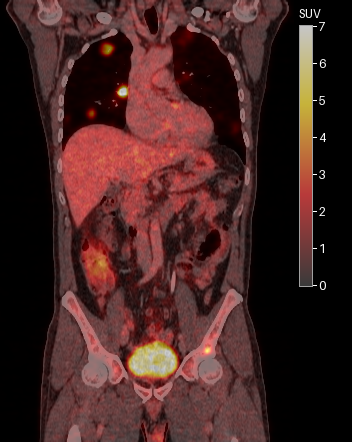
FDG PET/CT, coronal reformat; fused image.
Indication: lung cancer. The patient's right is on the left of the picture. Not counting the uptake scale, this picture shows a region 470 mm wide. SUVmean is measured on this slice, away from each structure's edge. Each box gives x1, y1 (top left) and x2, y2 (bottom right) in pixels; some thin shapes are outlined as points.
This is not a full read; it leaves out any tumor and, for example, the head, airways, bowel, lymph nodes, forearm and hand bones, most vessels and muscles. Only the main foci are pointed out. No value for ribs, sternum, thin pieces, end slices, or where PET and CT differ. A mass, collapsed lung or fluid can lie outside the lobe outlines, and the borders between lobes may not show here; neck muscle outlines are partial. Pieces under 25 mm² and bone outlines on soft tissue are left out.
The plane lies in the middle of the trunk.
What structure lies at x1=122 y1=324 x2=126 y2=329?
Right iliac artery.
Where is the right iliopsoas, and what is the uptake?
At x1=81 y1=294 x2=122 y2=353 and x1=83 y1=391 x2=96 y2=409; SUVmean 0.8.
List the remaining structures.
Right thyroid lobe: x1=138 y1=0 x2=143 y2=8
Left upper lobe: x1=171 y1=30 x2=239 y2=132; SUVmean 0.4
Right lower lobe: outline 74,114 85,114 88,120 93,120 95,116 104,116 123,124 123,126 120,128 112,123 81,124 62,143 64,118 67,120 68,116 73,116; SUVmean 0.4
Urinary bladder: x1=128 y1=346 x2=176 y2=379; peak above SUV 7, the top of the scale
Stomach: x1=185 y1=152 x2=214 y2=181; SUVmean 1.7
Right ventricle: x1=156 y1=135 x2=167 y2=143
Right common iliac artery: outline 152,262 157,262 157,269 148,280 144,280 139,284 140,279 146,272 149,271; SUVmean 1.5
Left thyroid lobe: x1=157 y1=4 x2=160 y2=12
Right ilium and acetabulum: outline 68,290 73,294 101,347 109,354 117,356 129,379 124,377 116,383 112,383 100,364 90,362 88,359 89,350 83,331 79,327 76,318 62,304 62,296; SUVmean 1.4
Left external iliac vein: x1=178 y1=339 x2=185 y2=353
Pancreas: x1=121 y1=187 x2=146 y2=222 and x1=165 y1=174 x2=203 y2=190; SUVmean 1.9
Right gluteus minimus: x1=69 y1=315 x2=82 y2=359; SUVmean 0.8
Right middle lobe: x1=64 y1=92 x2=124 y2=123; SUVmean 0.3
Left lower lobe: x1=220 y1=125 x2=244 y2=162; SUVmean 0.3
Right external iliac vein: x1=120 y1=330 x2=127 y2=345; SUVmean 1.4
Right femur: x1=81 y1=361 x2=106 y2=387 and x1=67 y1=423 x2=80 y2=441; SUVmean 0.8
Right humerus: x1=37 y1=0 x2=61 y2=23; SUVmean 0.8
Left gluteus medius: x1=228 y1=309 x2=248 y2=359; SUVmean 0.7
Pulmonary artery: x1=151 y1=69 x2=170 y2=87; SUVmean 1.8
Right atrium: x1=125 y1=97 x2=162 y2=141; SUVmean 1.6
Right clavicle: x1=97 y1=13 x2=110 y2=23; SUVmean 0.4
Myocardium: outline 178,101 192,101 209,112 214,125 213,134 209,141 201,147 180,145 166,138 164,122 169,125 174,134 180,139 195,142 203,139 207,134 208,122 204,114 199,109 191,108 190,106 181,106 180,108 173,106; SUVmean 1.5
Left hip bone: outline 230,288 233,288 239,294 241,301 237,302 228,311 223,320 223,325 213,348 213,355 200,361 197,377 185,379 182,375 177,375 170,389 163,395 162,400 158,400 154,394 155,388 160,388 166,382 169,382 174,377 185,356 191,350 198,348 203,342 205,333 208,332 213,320 218,316 224,298; SUVmean 1.7
Left femur: x1=199 y1=358 x2=221 y2=383 and x1=231 y1=436 x2=237 y2=441; SUVmean 0.8
Portal and splenic vein: outline 103,172 119,172 120,174 126,174 141,184 137,186 136,184 125,183 116,177 102,175 and x1=168 y1=185 x2=174 y2=192
Left ventricle: x1=163 y1=105 x2=207 y2=141; SUVmean 1.7
Gallbladder: x1=104 y1=185 x2=117 y2=196
Left external iliac artery: x1=177 y1=333 x2=182 y2=338
Right pubic bone: x1=132 y1=382 x2=151 y2=402; SUVmean 1.5
Inferior vena cava: x1=137 y1=236 x2=149 y2=265; SUVmean 1.2
Left gluteus minimus: x1=220 y1=315 x2=237 y2=364; SUVmean 0.7
Left iliopsoas: x1=177 y1=287 x2=223 y2=349 and x1=211 y1=376 x2=229 y2=405; SUVmean 0.7
Left clavicle: x1=192 y1=7 x2=201 y2=16
Liver: x1=62 y1=125 x2=193 y2=226 and x1=72 y1=154 x2=75 y2=160; SUVmean 2.3
Right ribs: x1=102 y1=30 x2=116 y2=38 and x1=83 y1=45 x2=88 y2=53 and x1=68 y1=60 x2=73 y2=68 and x1=62 y1=77 x2=66 y2=87 and x1=59 y1=96 x2=63 y2=106 and x1=58 y1=110 x2=63 y2=121 and x1=58 y1=129 x2=61 y2=141 and x1=57 y1=159 x2=61 y2=173 and x1=59 y1=193 x2=64 y2=203
Right upper lobe: x1=65 y1=34 x2=131 y2=96; SUVmean 0.3
Left humerus: x1=232 y1=0 x2=258 y2=21; SUVmean 0.7
Right gluteus medius: x1=51 y1=318 x2=70 y2=374; SUVmean 0.7
Left ribs: x1=187 y1=24 x2=198 y2=33 and x1=211 y1=37 x2=218 y2=44 and x1=227 y1=54 x2=233 y2=65 and x1=234 y1=71 x2=239 y2=80 and x1=238 y1=90 x2=242 y2=100 and x1=240 y1=110 x2=243 y2=123 and x1=243 y1=133 x2=248 y2=147 and x1=245 y1=169 x2=248 y2=184 and x1=234 y1=206 x2=241 y2=213
Aorta: x1=138 y1=51 x2=171 y2=113 and x1=150 y1=221 x2=162 y2=261; SUVmean 1.6
Focal uptake in the right lung field, in or next to the right upper lobe, at x1=117 y1=84 x2=128 y2=96: peak above SUV 7, the top of the scale. Focal uptake in the right lung field, in or next to the right upper lobe, at x1=102 y1=43 x2=112 y2=53: peak SUV 5.5 in this picture. There is a focus of increased uptake in the right lung field, in or next to the right middle lobe (peak SUV 4.1 in this picture), at x1=89 y1=110 x2=93 y2=115.